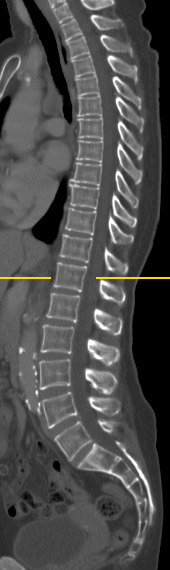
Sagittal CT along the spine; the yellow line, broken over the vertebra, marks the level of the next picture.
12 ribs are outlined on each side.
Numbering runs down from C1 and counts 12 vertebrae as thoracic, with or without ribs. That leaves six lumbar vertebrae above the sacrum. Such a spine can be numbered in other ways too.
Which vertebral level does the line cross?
The slice is at L1.
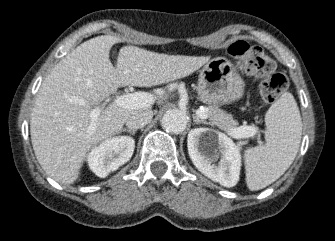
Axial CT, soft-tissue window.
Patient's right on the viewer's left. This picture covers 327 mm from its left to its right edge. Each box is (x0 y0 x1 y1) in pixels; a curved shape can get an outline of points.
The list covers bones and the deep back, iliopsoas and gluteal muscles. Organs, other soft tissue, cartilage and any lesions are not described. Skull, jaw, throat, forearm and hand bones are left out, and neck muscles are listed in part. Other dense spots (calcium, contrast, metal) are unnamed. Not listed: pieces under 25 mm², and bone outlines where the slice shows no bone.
Labeled structures:
L1 vertebra: (123 131 194 185)
Left 8th rib: (288 59 295 67)
Left 9th rib: (300 89 307 107)
Left 10th rib: (302 136 307 153)
Left 11th rib: (257 190 271 198)
Left 12th rib: (220 191 234 198)
Right 8th rib: (55 46 65 56)
Right 9th rib: (32 77 41 92)
Right 10th rib: (22 120 27 138)
Right 11th rib: (48 179 61 189)
Right 12th rib: (80 186 99 192)
Left deep back muscles: (165 183 224 216)
Right deep back muscles: (91 183 153 212)